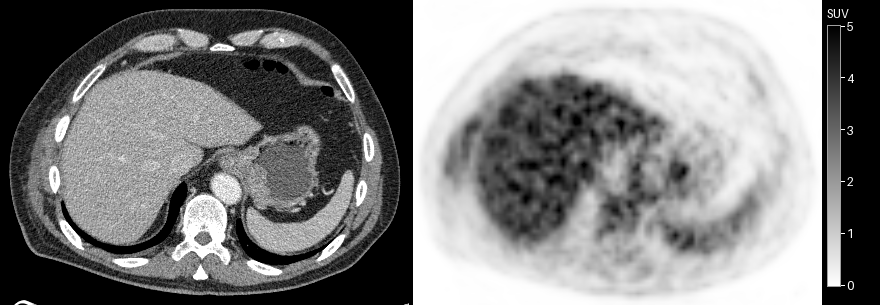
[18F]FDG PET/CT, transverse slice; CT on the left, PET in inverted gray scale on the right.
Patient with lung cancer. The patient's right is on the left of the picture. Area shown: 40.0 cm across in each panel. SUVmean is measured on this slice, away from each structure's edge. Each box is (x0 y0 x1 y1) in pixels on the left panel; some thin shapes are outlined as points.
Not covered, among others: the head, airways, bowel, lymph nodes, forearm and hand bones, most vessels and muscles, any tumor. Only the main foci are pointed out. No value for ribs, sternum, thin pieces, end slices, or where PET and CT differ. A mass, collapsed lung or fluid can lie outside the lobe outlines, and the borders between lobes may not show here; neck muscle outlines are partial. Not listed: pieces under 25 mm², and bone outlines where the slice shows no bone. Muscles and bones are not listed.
Lower chest and upper abdomen.
Liver, (62 70 261 243), SUVmean 3.6. Left lower lobe: outline 239,219 245,235 269,253 292,256 318,250 292,263 263,263 249,257 243,249 236,229. Right lower lobe: outline 183,182 185,195 167,235 158,243 135,252 116,254 89,243 69,224 63,213 64,207 75,226 92,239 103,244 130,247 152,239 162,230 168,218 169,202. Spleen, outline 346,171 353,176 349,204 338,224 321,240 302,249 276,252 260,246 249,232 246,223 248,208 258,211 274,224 292,224 312,218 333,198, SUVmean 2.6. Stomach (237 127 318 207): SUVmean 1.9. Aorta (211 173 241 204): SUVmean 3.4. Inferior vena cava (169 151 195 175): SUVmean 3.1.